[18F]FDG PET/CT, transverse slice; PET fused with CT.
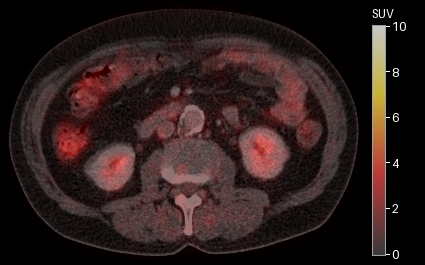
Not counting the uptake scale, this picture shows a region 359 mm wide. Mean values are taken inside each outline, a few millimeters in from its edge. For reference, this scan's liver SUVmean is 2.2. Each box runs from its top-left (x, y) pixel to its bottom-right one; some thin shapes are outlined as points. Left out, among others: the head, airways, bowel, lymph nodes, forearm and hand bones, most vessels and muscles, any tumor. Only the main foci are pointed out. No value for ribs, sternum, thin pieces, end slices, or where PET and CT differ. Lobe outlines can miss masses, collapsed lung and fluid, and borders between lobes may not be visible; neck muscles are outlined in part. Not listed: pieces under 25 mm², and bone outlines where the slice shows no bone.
Abdomen.
The left kidney is at (239, 127) to (288, 179), SUVmean 2.0, similar to the liver. Right kidney, (85, 144) to (134, 189), SUVmean 1.7, below the liver. Aorta (181, 106) to (204, 131): SUVmean 1.1, below the liver. The inferior vena cava is at (158, 121) to (174, 137), SUVmean 1.3, below the liver. Left deep back muscles (195, 198) to (258, 237): SUVmean 0.8. The right deep back muscles are at (116, 204) to (181, 239), SUVmean 0.7. Left psoas, (218, 153) to (234, 186), SUVmean 0.5. Right psoas, (141, 153) to (158, 194), SUVmean 0.8. Vertebra at (162, 169) to (206, 182) and (176, 195) to (200, 234).